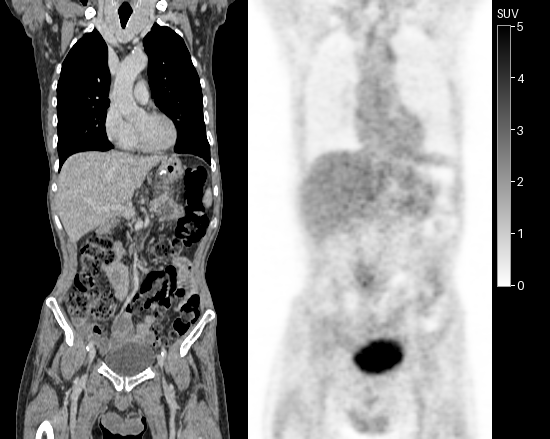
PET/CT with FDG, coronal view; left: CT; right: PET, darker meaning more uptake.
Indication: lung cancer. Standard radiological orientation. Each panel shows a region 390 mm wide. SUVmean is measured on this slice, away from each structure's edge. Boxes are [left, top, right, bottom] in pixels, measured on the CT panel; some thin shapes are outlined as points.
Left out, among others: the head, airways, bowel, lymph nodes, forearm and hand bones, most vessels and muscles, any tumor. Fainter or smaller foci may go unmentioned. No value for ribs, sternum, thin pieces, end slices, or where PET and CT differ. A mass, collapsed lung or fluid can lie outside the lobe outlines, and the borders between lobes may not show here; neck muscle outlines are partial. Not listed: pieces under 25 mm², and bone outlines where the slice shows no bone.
The plane lies in the middle of the trunk.
On this slice:
Urinary bladder: [105, 343, 153, 374]; peak over SUV 5, where the scale ends
Liver: [56, 150, 166, 241]; SUVmean about 2.0
Left lower lobe: [173, 133, 209, 162]; SUVmean about 0.3, well below the liver
Right lower lobe: outline 80,141 108,141 111,147 108,149 74,151 64,158 59,168 59,154 63,148 68,144 79,143; SUVmean about 0.3, well below the liver
Right middle lobe: [57, 107, 107, 153]; SUVmean about 0.4, well below the liver
Left upper lobe: [143, 24, 203, 143]; SUVmean about 0.4, well below the liver
Right upper lobe: [57, 30, 109, 115]; SUVmean about 0.3, well below the liver
Pancreas: [149, 191, 168, 213]; SUVmean about 2.2, similar to the liver
Spleen: [203, 189, 211, 205]
Stomach: [159, 156, 182, 185]; SUVmean about 1.3, below the liver
Left thyroid lobe: [124, 9, 137, 40] and [139, 0, 141, 3]; SUVmean about 1.1, below the liver
Right thyroid lobe: [105, 4, 123, 40]; SUVmean about 1.0, below the liver
Myocardium: outline 155,111 156,113 170,116 177,128 177,142 163,151 147,151 143,149 137,134 136,126 142,131 145,142 150,146 165,146 173,140 173,129 166,119 155,115 147,115; SUVmean about 1.7, similar to the liver
Right atrium: [103, 109, 136, 147]; SUVmean about 1.6, below the liver
Left ventricle: [136, 114, 172, 145]; SUVmean about 1.7, similar to the liver
Right ventricle: [129, 135, 141, 147]
Aorta: [113, 54, 146, 121]; SUVmean about 1.7, similar to the liver
Left external iliac or femoral artery: [161, 349, 166, 355]
Right external iliac or femoral artery: [86, 341, 92, 350]
Left external iliac or femoral vein: [157, 355, 164, 369]
Left femoral vein: [162, 377, 166, 385]
Right external iliac or femoral vein: [87, 347, 95, 369]
Inferior vena cava: [124, 201, 131, 217]
Portal and splenic vein: [103, 204, 123, 209]
Pulmonary artery: [133, 81, 148, 104]; SUVmean about 1.5, below the liver
Left gluteus medius: [206, 343, 209, 352]
Left gluteus minimus: [193, 328, 207, 355]; SUVmean about 0.6
Right gluteus minimus: [49, 315, 57, 339]
Left iliopsoas: outline 197,321 191,333 179,345 179,354 183,356 189,373 187,385 181,389 176,384 168,367 167,355 171,343; SUVmean about 1.2
Right iliopsoas: [60, 323, 84, 378]; SUVmean about 1.2
Left ilium: outline 206,310 213,311 213,318 203,325 199,335 189,345 187,352 181,355 180,347 183,341 192,333; SUVmean about 1.1
Left pubic bone: [126, 368, 152, 391]; SUVmean about 1.3
Right ilium: outline 49,296 55,298 62,318 71,332 71,344 66,342 65,330 57,322 53,311 46,303; SUVmean about 0.9
Right pubic bone: [98, 364, 122, 389]; SUVmean about 1.2
Left clavicle: [157, 0, 166, 10]
Right clavicle: [85, 8, 94, 18]
Right femur: [35, 420, 53, 438]; SUVmean about 0.6
Right ribs: [84, 24, 93, 33] and [70, 39, 76, 48] and [57, 64, 60, 72] and [52, 81, 56, 89] and [52, 98, 55, 106] and [52, 116, 56, 127] and [52, 135, 56, 147] and [54, 159, 58, 170] and [52, 184, 55, 190] and [56, 216, 61, 228]
Left ribs: [157, 19, 168, 25] and [176, 30, 181, 37] and [192, 58, 195, 67] and [200, 79, 203, 87] and [203, 98, 205, 106] and [204, 113, 207, 123] and [206, 133, 212, 143] and [211, 158, 214, 170] and [214, 186, 217, 196] and [211, 218, 215, 226]